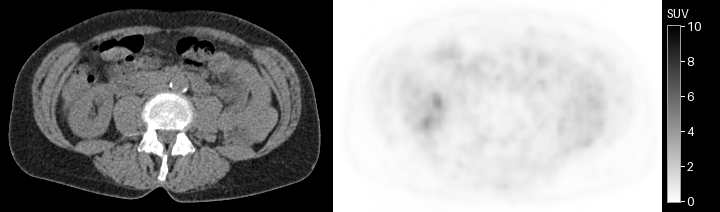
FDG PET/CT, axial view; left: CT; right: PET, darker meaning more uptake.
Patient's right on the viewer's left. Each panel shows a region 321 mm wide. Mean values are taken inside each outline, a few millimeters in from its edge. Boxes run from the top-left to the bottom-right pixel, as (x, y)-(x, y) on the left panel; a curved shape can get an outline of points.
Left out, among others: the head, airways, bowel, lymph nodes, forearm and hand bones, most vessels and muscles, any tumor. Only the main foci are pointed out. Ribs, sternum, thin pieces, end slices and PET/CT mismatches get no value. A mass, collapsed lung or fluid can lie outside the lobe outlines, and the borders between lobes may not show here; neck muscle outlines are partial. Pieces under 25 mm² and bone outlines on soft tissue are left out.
The slice passes through the abdomen.
The right kidney is at (68, 85)-(112, 137), SUVmean about 2.2. The aorta is at (170, 76)-(188, 91). Inferior vena cava at (152, 85)-(164, 91). Left deep back muscles, (172, 150)-(224, 189), SUVmean about 0.8. Right deep back muscles (98, 147)-(155, 186): SUVmean about 0.7. The left psoas is at (196, 96)-(218, 137), SUVmean about 1.0. The right psoas is at (115, 95)-(141, 132), SUVmean about 1.0. The vertebrae (parts of two levels) are at (138, 93)-(192, 151) and (176, 132)-(194, 152) and (147, 139)-(161, 154) and (173, 142)-(184, 154) and (158, 158)-(168, 178).